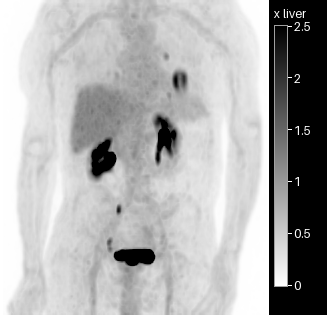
FDG PET maximum intensity projection (MIP), seen from the front, from the shoulders to the upper thighs; darker means more uptake.
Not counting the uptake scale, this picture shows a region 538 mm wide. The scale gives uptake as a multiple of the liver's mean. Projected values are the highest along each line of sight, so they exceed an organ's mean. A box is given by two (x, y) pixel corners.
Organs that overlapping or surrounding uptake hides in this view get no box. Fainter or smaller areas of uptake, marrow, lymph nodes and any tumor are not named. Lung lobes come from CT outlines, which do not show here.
The liver is at (71, 83)-(161, 160), projected value about 1.1 x the liver's mean. Left kidney, (150, 114)-(185, 168), peak above 2.5 times the liver's mean, the top of the scale. Right kidney, (85, 134)-(114, 185), peak above 2.5 times the liver's mean, the top of the scale. Urinary bladder (112, 249)-(156, 268): peak above 2.5 times the liver's mean, the top of the scale.
There is a focus of increased uptake in the left lung field, in or next to the left lower lobe (peak above 2.5 times the liver's mean, the top of the scale), at (172, 72)-(187, 90).